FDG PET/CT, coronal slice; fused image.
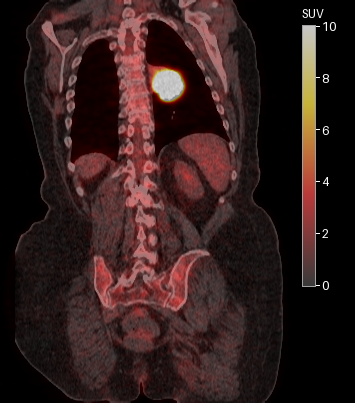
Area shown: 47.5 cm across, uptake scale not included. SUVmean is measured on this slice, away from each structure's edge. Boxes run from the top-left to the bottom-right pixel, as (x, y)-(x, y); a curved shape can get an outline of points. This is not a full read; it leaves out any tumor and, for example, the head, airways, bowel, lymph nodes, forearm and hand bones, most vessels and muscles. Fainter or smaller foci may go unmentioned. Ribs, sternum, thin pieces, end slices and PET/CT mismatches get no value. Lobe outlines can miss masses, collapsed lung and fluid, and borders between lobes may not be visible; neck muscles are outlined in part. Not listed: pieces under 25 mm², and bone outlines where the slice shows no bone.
The plane lies in the back part of the trunk.
Left kidney, (174, 161)-(203, 196), SUVmean about 1.9. Liver (76, 154)-(106, 177): SUVmean about 1.8. The left lower lobe is at (153, 66)-(227, 153), SUVmean about 0.5. Right lower lobe (71, 64)-(117, 158): SUVmean about 0.5. Left upper lobe, (146, 21)-(200, 72), SUVmean about 0.6. Right upper lobe, (79, 41)-(111, 72), SUVmean about 0.5. Spleen (178, 133)-(229, 190): SUVmean about 1.9. Left deep back muscles (147, 210)-(177, 252) and (132, 0)-(146, 12): SUVmean about 1.1. Right deep back muscles (94, 193)-(134, 271) and (106, 0)-(122, 27): SUVmean about 0.8. The left gluteus maximus is at (176, 309)-(242, 396), SUVmean about 0.7. Right gluteus maximus (68, 276)-(114, 387): SUVmean about 0.6. Left gluteus medius (188, 259)-(224, 321): SUVmean about 0.6. Right gluteus medius at (88, 264)-(91, 273). Left ilium (166, 249)-(207, 310): SUVmean about 2.4. The right ilium is at (94, 255)-(111, 305), SUVmean about 2.6. Sacrum, (107, 262)-(170, 308), SUVmean about 1.9. The left clavicle is at (179, 0)-(195, 6). The left humerus is at (210, 0)-(217, 6). Left scapula, outline (187, 6) (189, 6) (190, 11) (195, 11) (196, 9) (205, 11) (209, 17) (206, 23) (209, 33) (215, 37) (215, 44) (220, 56) (220, 65) (225, 75) (225, 91) (223, 82) (209, 57) (202, 37) (195, 26) (185, 20) (184, 9), SUVmean about 1.6. Right scapula, outline (46, 21) (50, 22) (54, 36) (61, 47) (72, 45) (75, 39) (74, 46) (71, 46) (64, 54) (61, 89) (62, 54) (57, 45) (45, 35) (42, 29) (42, 24), SUVmean about 1.5. The vertebrae (parts of 17 levels) are at (124, 0)-(130, 3) and (122, 7)-(133, 18) and (121, 13)-(148, 29) and (109, 28)-(125, 40) and (131, 28)-(140, 36) and (133, 37)-(139, 53) and (118, 39)-(123, 50) and (122, 54)-(142, 68) and (123, 67)-(144, 81) and (124, 81)-(147, 95) and (126, 96)-(149, 110) and (127, 111)-(150, 123) and (127, 126)-(132, 136) and (143, 126)-(148, 138) and (126, 139)-(132, 153) and (143, 142)-(149, 153) and (124, 159)-(134, 185) and (143, 161)-(152, 171) and (124, 176)-(130, 188) and (131, 176)-(156, 205) and (148, 195)-(154, 205) and (126, 197)-(130, 205) and (157, 201)-(163, 209) and (135, 206)-(149, 226) and (151, 216)-(155, 224) and (137, 227)-(144, 241) and (152, 236)-(156, 243) and (134, 244)-(153, 261), SUVmean about 2.4. The right ribs are at outline (102, 30) (106, 30) (107, 32) (109, 32) (109, 35) (101, 36) (100, 38) (96, 38) (95, 40) (91, 40) (90, 42) (84, 44) (84, 41) (87, 37) (93, 36) (94, 34) (101, 32) and (110, 41)-(116, 50) and (115, 52)-(120, 61) and (72, 56)-(81, 68) and (118, 66)-(122, 76) and (68, 75)-(76, 85) and (120, 79)-(125, 89) and (66, 90)-(74, 98) and (120, 92)-(126, 104) and (68, 103)-(74, 111) and (120, 107)-(126, 117) and (65, 118)-(71, 128) and (118, 126)-(125, 132) and (65, 137)-(71, 145) and (119, 146)-(125, 153) and (68, 161)-(74, 170) and (110, 167)-(123, 177) and (77, 186)-(83, 194). Left ribs at outline (149, 13) (155, 13) (163, 19) (168, 19) (173, 24) (175, 24) (175, 29) (173, 29) (165, 21) (156, 20) (155, 18) (152, 18) (151, 20) (149, 18) and (141, 28)-(147, 33) and (139, 39)-(144, 48) and (184, 41)-(192, 50) and (140, 52)-(143, 57) and (196, 60)-(203, 70) and (204, 77)-(211, 85) and (211, 92)-(217, 100) and (216, 105)-(222, 113) and (223, 120)-(227, 130) and (150, 124)-(153, 130) and (229, 142)-(234, 151) and (151, 146)-(153, 151) and (232, 171)-(234, 179) and (218, 197)-(222, 201).
An area of increased uptake lies in the left lung field, in or next to the left lower lobe, covering (149, 66)-(186, 102); peak over SUV 10, where the scale ends.